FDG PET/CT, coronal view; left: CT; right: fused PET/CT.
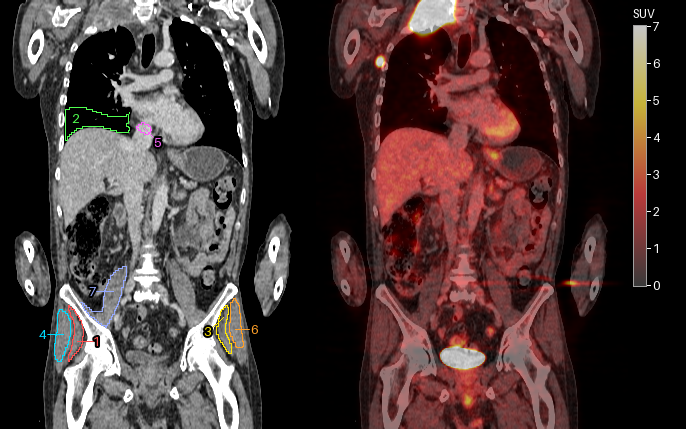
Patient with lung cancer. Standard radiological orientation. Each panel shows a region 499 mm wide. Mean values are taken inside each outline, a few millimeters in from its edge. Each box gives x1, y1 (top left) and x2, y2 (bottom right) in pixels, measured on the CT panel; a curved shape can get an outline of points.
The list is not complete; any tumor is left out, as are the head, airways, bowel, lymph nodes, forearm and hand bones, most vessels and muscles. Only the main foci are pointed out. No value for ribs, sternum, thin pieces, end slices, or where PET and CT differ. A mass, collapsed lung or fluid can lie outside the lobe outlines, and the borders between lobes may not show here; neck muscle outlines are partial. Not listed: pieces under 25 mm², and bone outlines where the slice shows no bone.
The plane lies in the middle of the trunk.
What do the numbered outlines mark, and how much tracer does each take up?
1: right gluteus minimus, SUVmean 0.9
2: right lower lobe, SUVmean 0.6, well below the liver
3: left gluteus minimus, SUVmean 0.9
4: right gluteus medius, SUVmean 1.0
5: right atrium, SUVmean 1.3, below the liver
6: left gluteus medius, SUVmean 0.9
7: right iliopsoas, SUVmean 0.9
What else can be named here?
Left adrenal gland: x1=172 y1=180 x2=184 y2=199
Urinary bladder: x1=126 y1=350 x2=164 y2=364; peak above SUV 7, the top of the scale
Liver: x1=58 y1=127 x2=129 y2=226 and x1=139 y1=152 x2=156 y2=181; SUVmean 2.4
Left lower lobe: x1=194 y1=118 x2=242 y2=164; SUVmean 0.4, well below the liver
Right middle lobe: x1=65 y1=92 x2=129 y2=115; SUVmean 0.6, well below the liver
Left upper lobe: x1=169 y1=19 x2=235 y2=130; SUVmean 0.5, well below the liver
Right upper lobe: x1=68 y1=37 x2=117 y2=98; SUVmean 0.5, well below the liver
Pancreas: x1=183 y1=180 x2=196 y2=188
Stomach: x1=171 y1=146 x2=225 y2=181; SUVmean 1.1; within 1 cm of its outline or inside it: peak SUV 4.6 in this picture
Myocardium: outline 182,107 189,107 199,114 204,126 203,136 199,140 185,145 174,143 169,138 169,135 172,135 173,137 184,139 193,135 197,130 197,126 190,114 180,110; SUVmean 2.3, similar to the liver
Left atrium: x1=136 y1=94 x2=179 y2=132; SUVmean 1.8, below the liver
Left ventricle: x1=169 y1=111 x2=196 y2=138; SUVmean 3.1, above the liver
Aorta: x1=152 y1=180 x2=167 y2=229 and x1=154 y1=52 x2=173 y2=66; SUVmean 1.8, below the liver
Left iliac artery: x1=171 y1=303 x2=182 y2=317
Right iliac artery: x1=120 y1=294 x2=128 y2=304 and x1=115 y1=313 x2=118 y2=321
Left iliac vein: x1=153 y1=283 x2=168 y2=302 and x1=178 y1=317 x2=184 y2=327; SUVmean 1.6, below the liver
Right common iliac vein: x1=124 y1=279 x2=134 y2=293; SUVmean 1.4, below the liver
Right iliac vein: x1=115 y1=318 x2=121 y2=329
Inferior vena cava: x1=124 y1=129 x2=151 y2=265; SUVmean 1.8, below the liver
Portal and splenic vein: x1=106 y1=174 x2=114 y2=181 and x1=180 y1=178 x2=185 y2=183
Pulmonary artery: x1=119 y1=69 x2=173 y2=93; SUVmean 1.6, below the liver
Left iliopsoas: outline 171,264 189,279 197,309 206,309 222,288 220,297 213,305 213,308 195,325 188,323 174,295 171,286; SUVmean 1.0
Left ilium and acetabulum: outline 228,283 234,285 236,291 224,303 215,318 212,328 213,346 195,347 187,358 189,362 187,366 184,370 181,370 180,365 186,335 191,328 199,324 214,308; SUVmean 1.2
Left inferior pubic (ischiopubic) ramus: x1=169 y1=388 x2=178 y2=398
Right ilium and acetabulum: outline 65,283 88,316 109,330 119,365 118,376 117,374 107,374 106,371 110,366 110,360 103,351 99,349 88,351 86,349 87,333 82,320 72,305 60,295 60,288; SUVmean 1.1
Right inferior pubic (ischiopubic) ramus and ischium: x1=124 y1=390 x2=131 y2=402
Left femur: x1=187 y1=343 x2=237 y2=428; SUVmean 0.7
Right femur: x1=64 y1=347 x2=111 y2=428; SUVmean 0.7
Left humerus: outline 233,0 252,0 249,14 258,26 265,43 266,55 263,63 258,59 250,44 246,19 242,14 233,10; SUVmean 0.7
Right humerus: x1=27 y1=30 x2=43 y2=65; SUVmean 0.9
Left scapula: x1=209 y1=0 x2=238 y2=20; SUVmean 1.1
Right scapula: x1=52 y1=6 x2=79 y2=25; SUVmean 1.1
Vertebrae (parts of five levels): x1=134 y1=0 x2=156 y2=5 and x1=135 y1=7 x2=152 y2=20 and x1=144 y1=244 x2=149 y2=246 and x1=136 y1=253 x2=156 y2=273 and x1=134 y1=277 x2=157 y2=286 and x1=134 y1=290 x2=157 y2=299; SUVmean 1.9
Right ribs: x1=84 y1=26 x2=95 y2=33 and x1=70 y1=43 x2=76 y2=51 and x1=65 y1=62 x2=70 y2=70 and x1=63 y1=79 x2=68 y2=85 and x1=60 y1=96 x2=65 y2=104 and x1=59 y1=112 x2=64 y2=126 and x1=59 y1=135 x2=62 y2=151 and x1=55 y1=167 x2=59 y2=179 and x1=57 y1=206 x2=60 y2=214
Left ribs: x1=180 y1=15 x2=190 y2=21 and x1=200 y1=28 x2=211 y2=33 and x1=214 y1=43 x2=221 y2=50 and x1=223 y1=62 x2=228 y2=70 and x1=229 y1=82 x2=232 y2=89 and x1=235 y1=99 x2=239 y2=111 and x1=237 y1=124 x2=241 y2=138 and x1=242 y1=154 x2=246 y2=166 and x1=241 y1=189 x2=243 y2=201
An area of increased uptake lies in the chest, right of the midline, next to the spine, covering x1=91 y1=0 x2=139 y2=36; peak above SUV 7, the top of the scale. Focal uptake in the chest, right of the midline, next to a right rib, at x1=58 y1=56 x2=68 y2=66: peak above SUV 7, the top of the scale.
There is increased uptake outside the named organs at x1=149 y1=397 x2=154 y2=404 and x1=250 y1=281 x2=259 y2=284 (brightest of these: peak SUV 5.4 in this picture).